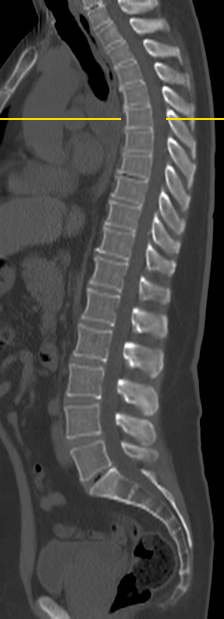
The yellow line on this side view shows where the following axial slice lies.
The slice is at T6.
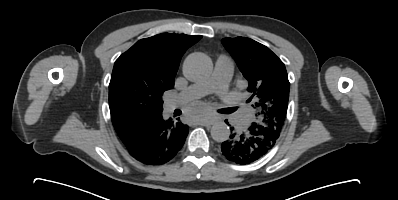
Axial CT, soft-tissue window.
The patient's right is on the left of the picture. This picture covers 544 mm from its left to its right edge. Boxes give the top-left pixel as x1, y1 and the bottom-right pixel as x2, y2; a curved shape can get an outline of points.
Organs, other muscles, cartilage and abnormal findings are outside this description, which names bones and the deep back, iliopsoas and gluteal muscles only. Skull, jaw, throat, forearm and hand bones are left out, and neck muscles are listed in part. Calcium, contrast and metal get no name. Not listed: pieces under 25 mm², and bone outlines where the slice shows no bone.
On this slice:
- Part of T5: x1=196 y1=173 x2=200 y2=177
- T6: x1=189 y1=128 x2=209 y2=152 and x1=183 y1=156 x2=214 y2=167
- Left rib 3: x1=253 y1=36 x2=268 y2=46
- Left rib 4: x1=280 y1=55 x2=289 y2=64
- Left rib 5: x1=288 y1=72 x2=293 y2=82
- Left rib 6: x1=287 y1=101 x2=293 y2=121
- Left rib 7: outline 275,147 277,148 272,156 255,169 240,170 229,166 247,166 256,163 269,154
- Right rib 4: x1=111 y1=52 x2=120 y2=62
- Right rib 5: x1=104 y1=74 x2=110 y2=86
- Right rib 6: x1=103 y1=102 x2=109 y2=121
- Sternum: x1=190 y1=24 x2=212 y2=36
- Left humerus: x1=338 y1=77 x2=352 y2=92
- Right humerus: x1=48 y1=68 x2=62 y2=83
- Left scapula: x1=267 y1=160 x2=285 y2=172
- Right scapula: x1=96 y1=147 x2=122 y2=171
- Left paraspinal muscles: x1=203 y1=163 x2=229 y2=178
- Right paraspinal muscles: x1=170 y1=162 x2=195 y2=177